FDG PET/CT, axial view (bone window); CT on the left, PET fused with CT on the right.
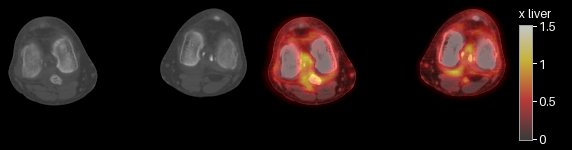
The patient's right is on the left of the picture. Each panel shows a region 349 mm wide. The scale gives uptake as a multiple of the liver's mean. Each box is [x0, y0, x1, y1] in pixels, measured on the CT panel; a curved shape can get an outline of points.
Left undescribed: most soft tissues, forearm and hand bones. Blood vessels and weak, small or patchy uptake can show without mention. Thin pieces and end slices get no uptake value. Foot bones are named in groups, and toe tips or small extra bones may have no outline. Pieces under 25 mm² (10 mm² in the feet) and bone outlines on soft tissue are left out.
Knee region.
Structures:
- Left femur: [180, 29, 205, 67] and [214, 36, 237, 70]; mean uptake 0.1 times the liver's
- Right femur: [51, 34, 77, 74] and [21, 41, 42, 78]; mean uptake 0.2 times the liver's
- Left patella: [213, 15, 220, 20]
- Left tibia: [210, 56, 212, 60]
- Right tibia: [50, 73, 61, 83]
There is a focus of increased uptake in the right knee region, next to the right femur (peak uptake 1.1 times the liver's mean), at [41, 53, 53, 70]. A focus of increased uptake lies in the left knee region, next to the left femur, at [187, 68, 202, 75]; peak uptake 1.1 times the liver's mean. A focus of increased uptake lies in the right knee region, next to the right femur, at [42, 71, 64, 89]; peak uptake 1.1 times the liver's mean. A focus of increased uptake lies in the left knee region, next to the left femur, at [207, 45, 213, 52]; peak uptake 1.0 times the liver's mean. A blood vessel, other physiologic uptake, inflammation or a lesion can look like this.